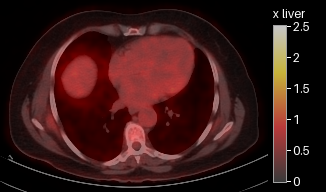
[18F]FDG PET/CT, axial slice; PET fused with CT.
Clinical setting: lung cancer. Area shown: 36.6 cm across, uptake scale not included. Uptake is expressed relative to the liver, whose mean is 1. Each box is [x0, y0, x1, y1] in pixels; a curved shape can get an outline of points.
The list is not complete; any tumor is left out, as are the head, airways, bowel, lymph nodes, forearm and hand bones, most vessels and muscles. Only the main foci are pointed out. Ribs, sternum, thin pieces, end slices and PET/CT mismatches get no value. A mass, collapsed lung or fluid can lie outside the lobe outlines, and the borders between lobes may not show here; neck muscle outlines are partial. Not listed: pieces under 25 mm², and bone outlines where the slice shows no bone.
Lower chest and upper abdomen.
[{"structure": "liver", "location": "[62, 58, 95, 96]"}, {"structure": "lower lobe of the left lung", "location": "[149, 94, 212, 153]", "uptake": "about 0.3 x liver"}, {"structure": "lower lobe of the right lung", "location": "[55, 75, 130, 160]", "uptake": "about 0.4 x liver"}, {"structure": "middle lobe of the right lung", "location": "[55, 33, 109, 77]", "uptake": "about 0.3 x liver"}, {"structure": "upper lobe of the left lung", "location": "[175, 49, 212, 97]", "uptake": "about 0.2 x liver"}, {"structure": "heart muscle", "location": "outline 174,39 184,40 191,47 193,68 189,80 179,92 161,97 159,94 175,88 184,78 189,65 188,48 182,43 176,43 143,76 141,71 161,48"}, {"structure": "left atrium", "location": "[122, 79, 157, 106]", "uptake": "about 0.7 x liver"}, {"structure": "right atrium", "location": "[108, 55, 138, 89]", "uptake": "about 0.7 x liver"}, {"structure": "left ventricle", "location": "[144, 44, 188, 93]", "uptake": "about 0.7 x liver"}, {"structure": "right ventricle", "location": "[124, 37, 173, 71]", "uptake": "about 0.6 x liver"}, {"structure": "aorta", "location": "[139, 107, 156, 126]", "uptake": "about 0.7 x liver"}, {"structure": "left paraspinal muscles", "location": "[140, 155, 160, 166]"}, {"structure": "right paraspinal muscles", "location": "[118, 157, 135, 168]"}, {"structure": "left scapula", "location": "[215, 122, 232, 139]"}, {"structure": "right scapula", "location": "[34, 121, 41, 128]"}, {"structure": "sternum", "location": "[125, 28, 143, 35]"}, {"structure": "vertebrae (parts of two levels)", "location": "[121, 124, 154, 161] and [135, 156, 139, 161]", "uptake": "about 0.8 x liver"}, {"structure": "right ribs", "location": "[51, 39, 71, 76] and [50, 93, 57, 120] and [62, 134, 85, 159] and [103, 154, 122, 165]"}, {"structure": "left ribs", "location": "[208, 55, 217, 82] and [213, 95, 218, 112] and [197, 124, 210, 145] and [152, 150, 182, 158]"}]